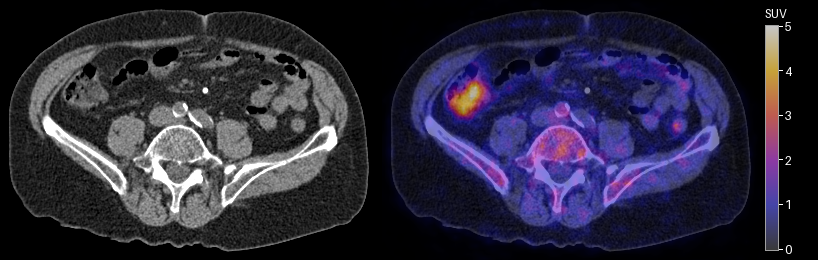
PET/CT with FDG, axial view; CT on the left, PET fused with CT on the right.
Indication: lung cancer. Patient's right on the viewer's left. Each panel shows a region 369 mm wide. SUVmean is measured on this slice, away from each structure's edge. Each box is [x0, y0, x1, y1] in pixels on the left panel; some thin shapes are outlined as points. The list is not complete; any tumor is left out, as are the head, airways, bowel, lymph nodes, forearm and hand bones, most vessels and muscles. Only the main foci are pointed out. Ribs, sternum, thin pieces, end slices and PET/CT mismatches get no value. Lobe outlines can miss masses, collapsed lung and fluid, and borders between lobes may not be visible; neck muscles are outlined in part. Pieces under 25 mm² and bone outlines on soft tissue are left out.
Pelvis.
Left common iliac artery [190, 109, 213, 129]: mean SUV 0.9. The right common iliac artery is at [173, 102, 187, 117]. The left common iliac vein is at [174, 118, 185, 123]. The left paraspinal muscles are at [183, 192, 218, 225], mean SUV 1.0. Right paraspinal muscles [128, 181, 169, 223]: mean SUV 0.9. The left gluteus medius is at [240, 152, 326, 198], mean SUV 0.9. Right gluteus medius: outline 57,144 72,149 90,162 102,178 94,177 69,160 60,152. The left psoas muscle is at [216, 121, 249, 157], mean SUV 1.0. Left iliacus muscle at [246, 158, 256, 161]. Right psoas muscle [108, 116, 142, 154]: mean SUV 0.9. The left iliac bone is at outline 323,126 335,129 336,143 332,148 320,149 286,165 268,169 253,178 232,202 222,206 223,186 229,184 245,164 290,158, mean SUV 1.4. Right iliac bone outline 45,115 71,138 112,162 125,178 125,194 119,194 90,161 49,135 43,128: mean SUV 1.5. Sacrum at [223, 164, 235, 174]. The vertebra is at outline 171,126 190,127 210,155 221,161 218,165 214,165 216,159 213,157 181,163 162,158 156,161 174,184 181,184 194,172 201,175 201,183 194,183 182,193 175,212 171,209 173,193 170,187 153,177 153,169 145,171 134,161 137,156 145,154 162,130, mean SUV 2.0.
There is increased uptake outside the named organs at [78, 85, 96, 112] (peak above the display maximum of SUV 5).